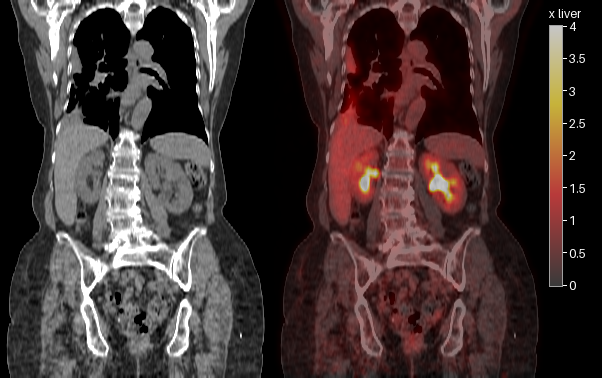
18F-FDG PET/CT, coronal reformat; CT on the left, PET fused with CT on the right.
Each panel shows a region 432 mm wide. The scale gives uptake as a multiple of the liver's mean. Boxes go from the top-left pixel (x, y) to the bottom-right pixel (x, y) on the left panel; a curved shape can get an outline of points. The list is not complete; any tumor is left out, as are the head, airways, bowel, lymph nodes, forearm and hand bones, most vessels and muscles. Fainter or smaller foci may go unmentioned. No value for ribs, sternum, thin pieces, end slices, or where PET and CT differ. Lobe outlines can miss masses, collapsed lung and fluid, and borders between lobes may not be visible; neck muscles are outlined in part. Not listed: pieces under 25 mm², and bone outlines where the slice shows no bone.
The plane lies in the middle of the trunk.
Structures:
- Left kidney: (145, 153) to (193, 215); about 1.3 x liver
- Right kidney: (74, 150) to (104, 202); about 1.4 x liver
- Liver: (54, 125) to (107, 224); mean uptake on this slice 1.0 times the whole liver's mean
- Lower lobe of the left lung: (142, 66) to (205, 140); about 0.2 x liver
- Upper lobe of the left lung: (137, 9) to (194, 71); about 0.2 x liver
- Spleen: (150, 134) to (208, 165); about 0.6 x liver
- Aorta: (131, 97) to (151, 127) and (134, 41) to (153, 58); about 0.6 x liver
- Pulmonary artery: (147, 62) to (165, 77)
- Left gluteus maximus: (199, 278) to (232, 377); about 0.2 x liver
- Right gluteus maximus: (43, 291) to (59, 333) and (51, 356) to (70, 377); about 0.3 x liver
- Left gluteus medius: (192, 237) to (217, 299); about 0.3 x liver
- Right gluteus medius: (49, 241) to (77, 293); about 0.3 x liver
- Left psoas muscle: (140, 175) to (167, 230); about 0.3 x liver
- Right psoas muscle: (92, 181) to (106, 243); about 0.3 x liver
- Right iliacus muscle: (78, 244) to (89, 252)
- Left iliac bone: (171, 228) to (205, 290); about 0.4 x liver
- Left pelvic bone: (167, 300) to (191, 355); about 0.4 x liver
- Right iliac bone and ischium: outline (56, 234) (67, 234) (81, 253) (99, 262) (99, 280) (91, 287) (88, 296) (96, 312) (101, 336) (108, 347) (106, 355) (96, 355) (88, 346) (87, 328) (80, 308) (84, 299) (84, 294) (81, 290) (80, 262) (72, 247) (68, 243) (60, 243); about 0.5 x liver
- Sacrum: (113, 244) to (174, 274) and (100, 262) to (108, 277) and (109, 247) to (112, 249); about 0.5 x liver
- Right clavicle: (75, 0) to (79, 2)
- Left humerus: (213, 0) to (235, 15); about 0.1 x liver
- Right humerus: (32, 0) to (53, 15); about 0.2 x liver
- Left scapula: outline (191, 0) (212, 0) (215, 11) (219, 12) (218, 18) (215, 19) (215, 71) (211, 90) (209, 90) (211, 72) (205, 16) (202, 15) (200, 8) (197, 8) (196, 5) (191, 5); about 0.4 x liver
- Right scapula: (46, 0) to (75, 61) and (54, 72) to (56, 83); about 0.4 x liver
- Vertebrae (parts of 10 levels): (120, 0) to (132, 5) and (134, 0) to (146, 5) and (120, 6) to (144, 24) and (128, 25) to (138, 33) and (125, 131) to (131, 133) and (118, 137) to (138, 152) and (111, 156) to (138, 171) and (109, 175) to (138, 190) and (106, 194) to (137, 215) and (109, 212) to (141, 233) and (113, 228) to (157, 249); about 0.6 x liver
- Right ribs: outline (104, 0) (114, 0) (116, 5) (113, 5) (112, 8) (96, 8) (95, 11) (90, 12) (90, 15) (87, 15) (87, 12) (92, 8) (92, 6) (102, 6) and (74, 22) to (78, 27) and (70, 34) to (73, 40) and (67, 47) to (70, 55) and (67, 66) to (70, 74) and (67, 81) to (69, 93) and (64, 100) to (67, 111) and (56, 122) to (59, 133) and (52, 153) to (54, 161)
- Left ribs: (145, 3) to (155, 15) and (177, 12) to (186, 24) and (191, 28) to (195, 36) and (194, 41) to (198, 49) and (195, 53) to (199, 61) and (197, 69) to (199, 80) and (196, 84) to (199, 96) and (198, 106) to (201, 115) and (205, 128) to (208, 140) and (211, 159) to (213, 171)
Increased uptake in or close to the left kidney lies at (153, 162) to (182, 202); peak above the display maximum of 4 x liver. On PET there is increased uptake at (84, 166) to (86, 168) and (84, 166) to (105, 193), in or next to the right kidney (brightest of these: peak above the display maximum of 4 x liver).
Focal uptake in the chest, right of the midline, at (73, 106) to (78, 111): up to 1.5 x liver.